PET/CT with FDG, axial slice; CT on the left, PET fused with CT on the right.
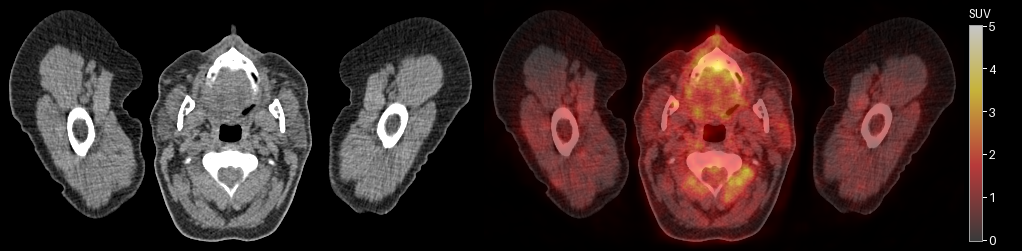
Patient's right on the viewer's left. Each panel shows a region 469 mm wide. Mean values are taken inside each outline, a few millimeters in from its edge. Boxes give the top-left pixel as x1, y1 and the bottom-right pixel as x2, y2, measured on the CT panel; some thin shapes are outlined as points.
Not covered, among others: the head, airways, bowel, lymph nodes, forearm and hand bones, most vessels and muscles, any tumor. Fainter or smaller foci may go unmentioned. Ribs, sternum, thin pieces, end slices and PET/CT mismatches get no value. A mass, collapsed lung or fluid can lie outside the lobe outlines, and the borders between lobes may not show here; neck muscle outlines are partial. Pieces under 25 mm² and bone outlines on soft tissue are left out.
Level of the upper cervical spine.
| Structure | Location | Uptake |
|---|---|---|
| left humerus | x1=378 y1=101 x2=407 y2=147 | SUVmean 1.0 |
| right humerus | x1=67 y1=106 x2=93 y2=155 | SUVmean 1.1 |
| cervical vertebrae (parts of two levels) | x1=207 y1=151 x2=250 y2=173 and x1=204 y1=153 x2=210 y2=166 and x1=250 y1=154 x2=257 y2=166 and x1=224 y1=185 x2=235 y2=192 | SUVmean 1.9 |